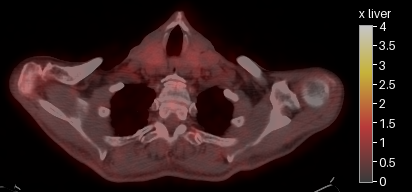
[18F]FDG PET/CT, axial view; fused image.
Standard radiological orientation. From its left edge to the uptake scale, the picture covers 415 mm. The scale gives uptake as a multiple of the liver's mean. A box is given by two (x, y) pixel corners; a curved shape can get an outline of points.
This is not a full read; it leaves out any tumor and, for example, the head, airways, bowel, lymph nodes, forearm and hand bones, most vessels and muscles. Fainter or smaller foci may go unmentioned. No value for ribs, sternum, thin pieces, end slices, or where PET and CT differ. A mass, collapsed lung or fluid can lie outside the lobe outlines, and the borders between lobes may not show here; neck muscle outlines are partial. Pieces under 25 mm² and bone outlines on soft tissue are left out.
The slice passes through the thoracic inlet.
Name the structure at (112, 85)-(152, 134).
Upper lobe of the right lung, about 0.3 x liver.
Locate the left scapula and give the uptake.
Outline (280, 81) (284, 81) (298, 101) (297, 107) (285, 105) (281, 109) (291, 121) (267, 133) (229, 160) (230, 155) (253, 141) (266, 127) (272, 108) (272, 88); about 0.3 x liver.
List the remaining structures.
Right ribs: (110, 83)-(123, 92) and (152, 100)-(158, 108) and (99, 107)-(109, 116) and outline (153, 119) (153, 128) (145, 132) (140, 139) (132, 139) (121, 145) (113, 145) (106, 141) (106, 137) (116, 138) (132, 135) (148, 126)
Left ribs: (223, 90)-(237, 100) and (189, 103)-(202, 116) and (231, 117)-(243, 126) and outline (191, 127) (219, 138) (235, 140) (225, 146) (201, 141) (197, 134) (191, 130)
Upper lobe of the left lung: (197, 88)-(232, 132); about 0.2 x liver
Left paraspinal muscles: (173, 139)-(194, 160); about 0.4 x liver
Left lobe of the thyroid: (183, 49)-(195, 66)
Right clavicle: (42, 60)-(99, 83); about 0.4 x liver
Left clavicle: (239, 58)-(260, 77)
Right lobe of the thyroid: (156, 45)-(163, 61)
Right scapula: outline (38, 98) (68, 116) (73, 115) (77, 102) (86, 103) (88, 107) (82, 128) (105, 150) (104, 156) (99, 157) (71, 124) (46, 110) (38, 102) and (19, 66)-(42, 94); about 0.7 x liver
Vertebrae (parts of four levels): (168, 75)-(181, 79) and (159, 81)-(190, 104) and (160, 103)-(186, 119) and (142, 124)-(166, 143) and (175, 125)-(199, 144); about 0.5 x liver
Left humerus: (302, 79)-(328, 107)
Right paraspinal muscles: (141, 139)-(167, 161); about 0.4 x liver